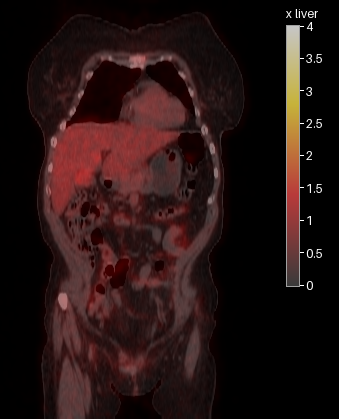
PET/CT with FDG, coronal slice; PET fused with CT.
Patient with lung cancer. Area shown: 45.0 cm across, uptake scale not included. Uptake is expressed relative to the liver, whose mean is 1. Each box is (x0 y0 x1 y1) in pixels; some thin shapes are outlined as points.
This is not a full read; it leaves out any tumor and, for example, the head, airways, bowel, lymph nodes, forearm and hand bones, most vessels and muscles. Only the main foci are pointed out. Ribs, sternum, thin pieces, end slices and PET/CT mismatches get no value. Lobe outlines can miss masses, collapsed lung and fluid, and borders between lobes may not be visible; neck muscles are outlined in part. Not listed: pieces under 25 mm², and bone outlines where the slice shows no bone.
The plane lies in the front part of the trunk.
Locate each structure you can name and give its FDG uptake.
[{"structure": "gallbladder", "location": "(75 172 95 187)", "uptake": "about 1.2 x liver"}, {"structure": "liver", "location": "(51 122 177 215)", "uptake": "mean uptake on this slice 1.0 times the whole liver's mean"}, {"structure": "middle lobe of the right lung", "location": "(71 84 129 121)", "uptake": "about 0.2 x liver"}, {"structure": "upper lobe of the left lung", "location": "outline 158,63 169,63 174,71 177,72 185,84 193,106 193,112 191,106 185,105 177,93 168,90 160,80 156,80 155,77 151,77 148,74 147,69 150,66 151,69 152,66 157,66", "uptake": "about 0.2 x liver"}, {"structure": "upper lobe of the right lung", "location": "(90 63 139 83)", "uptake": "about 0.2 x liver"}, {"structure": "pancreas", "location": "(120 172 146 196)", "uptake": "about 0.8 x liver"}, {"structure": "stomach with its contents", "location": "(140 150 181 196) and (113 178 126 190)", "uptake": "about 0.3 x liver"}, {"structure": "heart muscle", "location": "(160 100 185 127)"}, {"structure": "left ventricle", "location": "(168 106 181 124)", "uptake": "about 0.5 x liver"}, {"structure": "right ventricle", "location": "(130 81 168 130)", "uptake": "about 0.6 x liver"}, {"structure": "right external iliac or femoral artery", "location": "(89 347 91 359)"}, {"structure": "right iliopsoas muscle", "location": "(70 316 80 352)"}, {"structure": "right iliac bone", "location": "(59 294 66 309)"}, {"structure": "sternum", "location": "(129 56 145 68)"}, {"structure": "right ribs", "location": "(101 56 110 58) and (87 72 92 80) and (79 91 83 99) and (70 106 75 115) and (60 122 65 130) and (51 138 55 146) and (48 163 51 171) and (46 188 50 193)"}, {"structure": "left ribs", "location": "(162 56 170 58) and (178 72 184 77) and (189 88 192 96) and (194 109 199 115) and (202 125 207 133) and (210 144 214 152) and (214 169 217 177) and (208 197 213 202)"}]